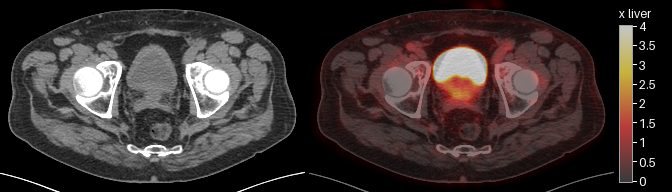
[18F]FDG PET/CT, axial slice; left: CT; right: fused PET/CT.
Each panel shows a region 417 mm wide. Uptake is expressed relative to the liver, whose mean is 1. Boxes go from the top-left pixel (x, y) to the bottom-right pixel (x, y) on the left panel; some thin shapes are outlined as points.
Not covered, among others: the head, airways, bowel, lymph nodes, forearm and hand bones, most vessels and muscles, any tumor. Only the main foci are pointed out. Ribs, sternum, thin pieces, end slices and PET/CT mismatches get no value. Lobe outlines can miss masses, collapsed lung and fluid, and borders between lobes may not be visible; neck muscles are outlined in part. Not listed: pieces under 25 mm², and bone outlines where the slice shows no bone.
Pelvic level.
[{"structure": "urinary bladder", "location": "(127, 44) to (175, 99)", "uptake": "peak above 4 times the liver's mean, the top of the scale"}, {"structure": "left external iliac or femoral artery", "location": "(198, 39) to (207, 49)"}, {"structure": "right external iliac or femoral artery", "location": "(97, 43) to (105, 50)"}, {"structure": "left external iliac or femoral vein", "location": "(184, 46) to (198, 61)", "uptake": "mean uptake 0.9 times the liver's"}, {"structure": "right external iliac or femoral vein", "location": "(106, 47) to (117, 58)"}, {"structure": "left gluteus maximus", "location": "(180, 113) to (270, 164)", "uptake": "mean uptake 0.2 times the liver's"}, {"structure": "right gluteus maximus", "location": "(38, 117) to (128, 164)", "uptake": "mean uptake 0.2 times the liver's"}, {"structure": "left gluteus medius", "location": "(236, 73) to (265, 117)", "uptake": "mean uptake 0.3 times the liver's"}, {"structure": "right gluteus medius", "location": "(32, 74) to (62, 112)", "uptake": "mean uptake 0.3 times the liver's"}, {"structure": "left gluteus minimus", "location": "outline (245, 66) (249, 69) (248, 82) (233, 106) (229, 110) (222, 112) (241, 83)", "uptake": "mean uptake 0.3 times the liver's"}, {"structure": "right gluteus minimus", "location": "outline (52, 80) (65, 93) (72, 95) (82, 108) (75, 107) (62, 95) (57, 94) (52, 88)"}, {"structure": "left iliopsoas", "location": "(202, 43) to (232, 63)", "uptake": "mean uptake 0.4 times the liver's"}, {"structure": "right iliopsoas", "location": "(72, 44) to (98, 62)", "uptake": "mean uptake 0.4 times the liver's"}, {"structure": "left ilium and acetabulum", "location": "(185, 62) to (228, 117)", "uptake": "mean uptake 0.4 times the liver's"}, {"structure": "right ilium and acetabulum", "location": "(77, 61) to (121, 117)", "uptake": "mean uptake 0.4 times the liver's"}, {"structure": "sacrum", "location": "(128, 145) to (169, 156) and (173, 146) to (181, 152)", "uptake": "mean uptake 0.2 times the liver's"}, {"structure": "left femur", "location": "(204, 67) to (229, 92)", "uptake": "mean uptake 0.2 times the liver's"}, {"structure": "right femur", "location": "(73, 66) to (103, 96)", "uptake": "mean uptake 0.2 times the liver's"}]
On PET there is increased uptake at (124, 47) to (178, 85) and (141, 88) to (159, 97), in or next to the urinary bladder (brightest of these: peak above 4 times the liver's mean, the top of the scale).